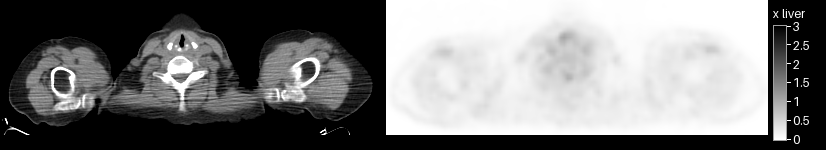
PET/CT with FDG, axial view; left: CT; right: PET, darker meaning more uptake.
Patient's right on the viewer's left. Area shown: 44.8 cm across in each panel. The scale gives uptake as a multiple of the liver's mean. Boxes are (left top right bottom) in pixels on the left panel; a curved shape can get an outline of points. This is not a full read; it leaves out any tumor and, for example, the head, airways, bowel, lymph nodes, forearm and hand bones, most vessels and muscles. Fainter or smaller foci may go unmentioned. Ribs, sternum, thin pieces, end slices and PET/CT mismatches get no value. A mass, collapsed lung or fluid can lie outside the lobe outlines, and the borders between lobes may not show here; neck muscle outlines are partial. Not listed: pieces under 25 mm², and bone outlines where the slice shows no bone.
Lower neck.
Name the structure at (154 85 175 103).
Right deep back muscles (part), mean uptake 0.3 times the liver's.
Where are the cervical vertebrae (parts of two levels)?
At (169 56 191 72) and outline 169,67 174,72 169,75 180,84 194,72 206,71 206,73 189,83 183,90 181,99 181,93 176,88 153,74 154,72 167,73 and (186 67 191 71).
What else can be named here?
Left scapula: (282 83 302 98)
Right humerus: (51 67 74 99); mean uptake 0.2 times the liver's
Left deep back muscles (part): (188 85 205 105); mean uptake 0.3 times the liver's
Right scapula: (58 98 80 109)
Right clavicle: (81 97 87 104)
Left humerus: (291 57 320 89); mean uptake 0.1 times the liver's